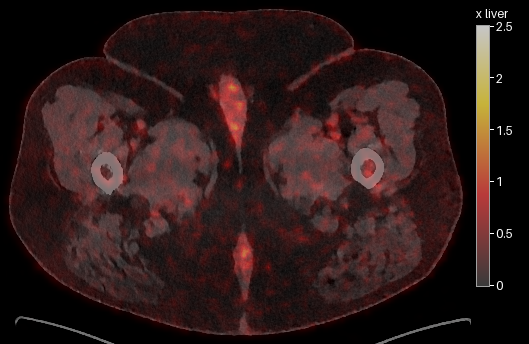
18F-FDG PET/CT, axial slice; PET fused with CT.
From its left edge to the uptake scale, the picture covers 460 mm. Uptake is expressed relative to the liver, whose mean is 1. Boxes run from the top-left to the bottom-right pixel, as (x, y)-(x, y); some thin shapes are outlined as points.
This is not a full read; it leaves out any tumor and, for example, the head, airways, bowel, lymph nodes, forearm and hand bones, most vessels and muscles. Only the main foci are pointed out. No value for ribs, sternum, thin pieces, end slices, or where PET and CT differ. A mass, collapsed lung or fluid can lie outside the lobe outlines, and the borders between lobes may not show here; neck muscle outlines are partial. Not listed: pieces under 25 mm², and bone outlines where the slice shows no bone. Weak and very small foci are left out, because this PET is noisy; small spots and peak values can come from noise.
Level of the upper thighs, below the pelvic bones.
On this slice:
Left gluteus maximus: (327, 211)-(415, 295); about 0.2 x liver
Right gluteus maximus: (71, 218)-(153, 297); about 0.2 x liver
Left femur: (351, 146)-(383, 188); about 0.3 x liver
Right femur: (91, 150)-(122, 192); about 0.2 x liver